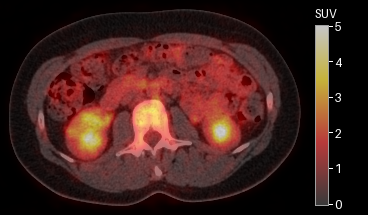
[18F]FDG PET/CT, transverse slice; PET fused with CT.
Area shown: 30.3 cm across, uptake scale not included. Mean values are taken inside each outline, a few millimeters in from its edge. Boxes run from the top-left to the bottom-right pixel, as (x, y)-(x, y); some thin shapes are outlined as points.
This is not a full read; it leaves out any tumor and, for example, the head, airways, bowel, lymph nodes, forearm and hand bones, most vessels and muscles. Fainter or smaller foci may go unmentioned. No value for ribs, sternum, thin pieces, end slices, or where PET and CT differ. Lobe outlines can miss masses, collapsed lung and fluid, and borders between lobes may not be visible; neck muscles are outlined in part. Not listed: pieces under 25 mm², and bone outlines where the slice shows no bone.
Abdomen.
| Structure | Location | Uptake |
|---|---|---|
| left kidney | (203, 117)-(240, 147) | mean SUV 3.3 |
| right kidney | (66, 107)-(109, 158) | mean SUV 3.1 |
| aorta | (146, 83)-(160, 96) | - |
| IVC | (123, 88)-(137, 101) | - |
| left paraspinal muscles | (163, 147)-(226, 184) | mean SUV 0.4 |
| right paraspinal muscles | (81, 157)-(151, 189) | mean SUV 0.5 |
| left psoas muscle | (170, 108)-(196, 136) | mean SUV 0.5 |
| right psoas muscle | (113, 113)-(129, 144) | mean SUV 0.6 |
| vertebra | (117, 100)-(189, 155) | mean SUV 2.8 |
| right ribs | (38, 111)-(43, 127) and (60, 153)-(72, 161) | - |
| left ribs | (267, 93)-(271, 107) and (234, 142)-(248, 152) | - |
Increased uptake in or close to the left kidney lies at (215, 124)-(226, 138); peak above the display maximum of SUV 5. Increased uptake in or close to the right kidney lies at (84, 131)-(95, 143); SUV up to 4.9 here.